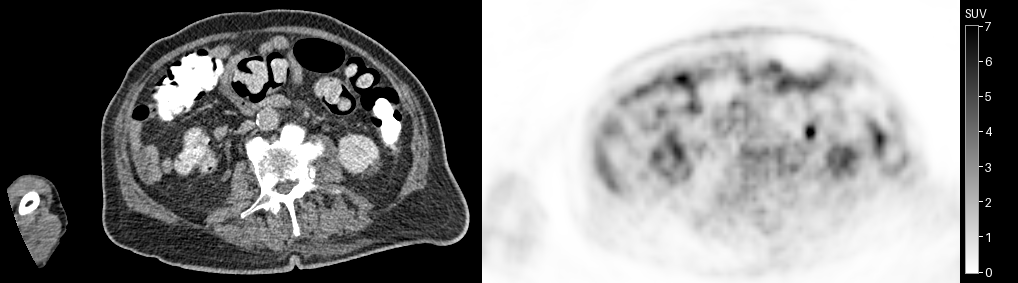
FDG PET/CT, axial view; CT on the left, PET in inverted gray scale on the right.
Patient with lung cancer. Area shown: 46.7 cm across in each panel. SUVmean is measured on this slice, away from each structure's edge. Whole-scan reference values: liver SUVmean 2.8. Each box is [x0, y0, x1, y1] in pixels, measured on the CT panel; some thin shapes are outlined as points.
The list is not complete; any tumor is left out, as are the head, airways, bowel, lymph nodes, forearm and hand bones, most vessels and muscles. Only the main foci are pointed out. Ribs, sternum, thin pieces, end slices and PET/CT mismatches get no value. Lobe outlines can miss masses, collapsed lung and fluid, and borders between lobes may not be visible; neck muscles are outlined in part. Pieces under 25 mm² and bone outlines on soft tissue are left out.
Abdominal level.
On this slice:
Left kidney: [338, 135, 377, 172]; mean SUV 3.7, above the liver
Aorta: [257, 109, 277, 129]; mean SUV 2.7, similar to the liver
IVC: [240, 121, 253, 131]
Left paraspinal muscles: [300, 195, 364, 242]; mean SUV 1.0
Right paraspinal muscles: [221, 213, 290, 249]; mean SUV 1.0
Left psoas muscle: [318, 141, 340, 181]; mean SUV 2.0
Right psoas muscle: [231, 164, 251, 203]; mean SUV 1.7
Vertebra: [241, 130, 314, 234]; mean SUV 2.8
On PET there is increased uptake at [357, 148, 372, 167], in or next to the left kidney (SUV up to 5.2 here).
There is also increased uptake at [295, 77, 338, 90], [191, 73, 211, 90], [186, 141, 201, 161], [392, 129, 402, 150] and [288, 65, 298, 71] (brightest of these: peak above the display maximum of SUV 7), outside the named organs. Uptake is also increased at [323, 125, 333, 139] (peak above the display maximum of SUV 7).